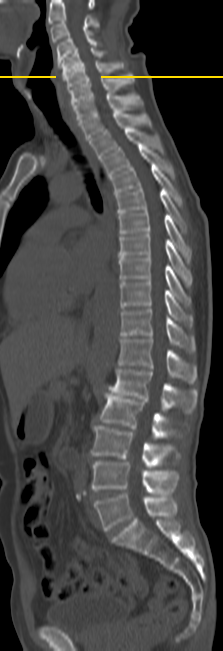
Sagittal CT along the spine; the yellow line, broken over the vertebra, marks the level of the next picture.
The line crosses the C6 vertebral body.
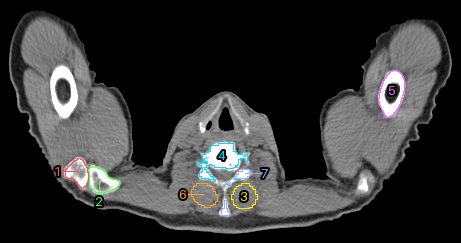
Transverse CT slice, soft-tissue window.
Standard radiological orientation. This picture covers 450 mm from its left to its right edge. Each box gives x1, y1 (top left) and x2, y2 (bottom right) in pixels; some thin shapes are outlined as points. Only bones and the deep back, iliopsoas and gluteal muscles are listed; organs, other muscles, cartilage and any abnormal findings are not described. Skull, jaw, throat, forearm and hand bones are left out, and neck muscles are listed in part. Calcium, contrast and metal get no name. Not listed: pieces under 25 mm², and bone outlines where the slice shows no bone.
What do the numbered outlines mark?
1: right scapula
2: right clavicle
3: left deep back muscles (part)
4: C6 vertebra
5: left humerus
6: right deep back muscles (part)
7: C7 vertebra
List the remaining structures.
Left clavicle: x1=358 y1=177 x2=367 y2=190
Right humerus: x1=50 y1=65 x2=77 y2=118